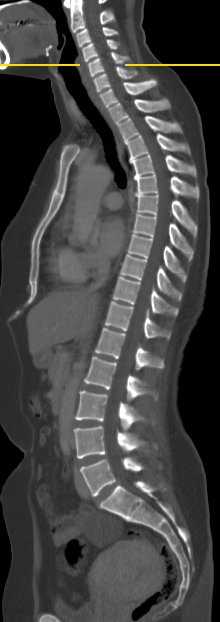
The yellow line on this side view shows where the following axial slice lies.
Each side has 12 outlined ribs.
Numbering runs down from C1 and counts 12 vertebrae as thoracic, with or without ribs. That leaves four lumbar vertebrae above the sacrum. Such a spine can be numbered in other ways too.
The line runs through the body of C5.
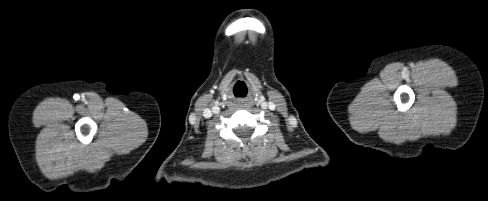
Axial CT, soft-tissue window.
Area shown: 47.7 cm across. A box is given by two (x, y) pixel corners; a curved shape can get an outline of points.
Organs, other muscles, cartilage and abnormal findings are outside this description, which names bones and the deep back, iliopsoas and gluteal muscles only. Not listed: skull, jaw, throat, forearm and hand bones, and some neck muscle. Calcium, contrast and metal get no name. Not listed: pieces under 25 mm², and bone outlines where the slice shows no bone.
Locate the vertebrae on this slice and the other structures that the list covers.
[{"structure": "C5 vertebra", "location": "outline (239, 110) (251, 115) (263, 112) (264, 119) (269, 123) (262, 122) (259, 117) (250, 125) (239, 123) (230, 127) (238, 140) (222, 137) (222, 129) (216, 128) (222, 122) (220, 116) (230, 118) and (253, 126)-(267, 137)"}, {"structure": "left humerus", "location": "(394, 85)-(413, 111)"}, {"structure": "right humerus", "location": "(75, 117)-(96, 144)"}, {"structure": "left deep back muscles (part)", "location": "(253, 144)-(266, 157)"}, {"structure": "right deep back muscles (part)", "location": "(219, 149)-(233, 159)"}]